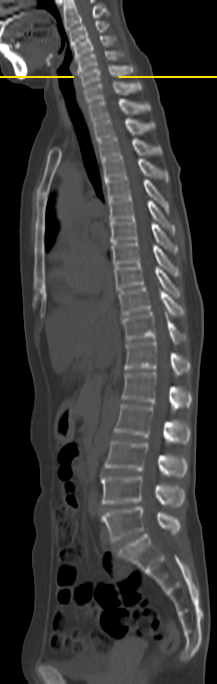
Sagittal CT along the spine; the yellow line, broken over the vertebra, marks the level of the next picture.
The line crosses the C6 vertebral body.
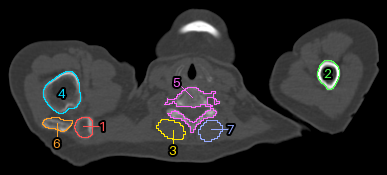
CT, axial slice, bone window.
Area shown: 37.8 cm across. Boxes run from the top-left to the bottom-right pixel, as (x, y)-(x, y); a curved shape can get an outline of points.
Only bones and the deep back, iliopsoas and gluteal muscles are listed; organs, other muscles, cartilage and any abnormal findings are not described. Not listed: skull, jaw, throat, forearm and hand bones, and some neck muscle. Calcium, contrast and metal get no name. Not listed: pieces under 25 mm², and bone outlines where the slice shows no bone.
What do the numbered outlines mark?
1: right clavicle
2: left humerus
3: right deep back muscles (part)
4: right humerus
5: C6 vertebra
6: right scapula
7: left deep back muscles (part)